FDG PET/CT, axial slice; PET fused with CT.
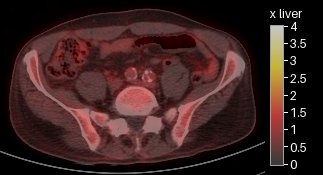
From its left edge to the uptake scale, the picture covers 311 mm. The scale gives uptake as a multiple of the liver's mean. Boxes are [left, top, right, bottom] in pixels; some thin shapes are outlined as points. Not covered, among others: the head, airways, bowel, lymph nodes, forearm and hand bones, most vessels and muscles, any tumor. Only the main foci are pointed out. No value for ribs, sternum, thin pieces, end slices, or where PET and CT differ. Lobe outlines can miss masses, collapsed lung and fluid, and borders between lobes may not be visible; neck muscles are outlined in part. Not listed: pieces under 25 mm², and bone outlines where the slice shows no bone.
Pelvic level.
Structures:
Left common iliac artery: [141, 70, 155, 81]
Right common iliac artery: [125, 68, 136, 79]
Left iliac vein: [132, 80, 154, 88]
Right iliac vein: [108, 79, 120, 90]
Left deep back muscles: [143, 135, 172, 156]; mean uptake 0.4 times the liver's
Right deep back muscles: [101, 136, 132, 157]; mean uptake 0.4 times the liver's
Right gluteus maximus: [62, 135, 82, 147]
Left gluteus medius: outline 235,79 238,82 236,89 226,104 203,125 191,128 191,121 198,108; mean uptake 0.4 times the liver's
Right gluteus medius: outline 23,79 70,116 79,131 72,132 36,114 24,97 21,87; mean uptake 0.5 times the liver's
Left psoas: [160, 66, 187, 96]; mean uptake 0.3 times the liver's
Left iliacus: outline 218,78 218,82 211,89 190,101 184,102 184,99 196,87
Right psoas: [77, 72, 105, 98]; mean uptake 0.4 times the liver's
Right iliacus: outline 46,84 53,89 71,93 82,105 75,106 61,100 46,88
Left ilium: outline 230,51 241,58 243,70 195,108 187,132 178,145 172,131 179,116 179,107 197,100 217,87; mean uptake 0.9 times the liver's
Right ilium: outline 33,50 37,56 38,76 42,85 69,107 87,110 89,122 99,138 94,150 82,135 75,117 33,83 24,60 25,55; mean uptake 0.9 times the liver's
Sacrum: [90, 111, 123, 128] and [165, 109, 176, 120] and [150, 117, 160, 125]
Vertebra: [115, 87, 156, 114] and [144, 123, 156, 132] and [116, 126, 127, 135]; mean uptake 1.0 times the liver's